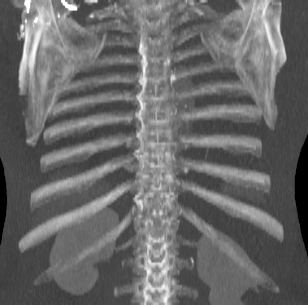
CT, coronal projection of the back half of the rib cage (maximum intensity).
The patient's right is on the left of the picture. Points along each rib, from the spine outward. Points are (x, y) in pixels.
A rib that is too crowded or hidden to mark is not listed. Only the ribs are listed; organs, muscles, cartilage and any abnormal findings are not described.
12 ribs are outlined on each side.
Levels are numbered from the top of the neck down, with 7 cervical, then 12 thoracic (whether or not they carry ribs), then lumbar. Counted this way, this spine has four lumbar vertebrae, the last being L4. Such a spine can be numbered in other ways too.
Right rib 1: (121, 13) (100, 14)
Right rib 2: (123, 27) (102, 26)
Right rib 3: (125, 42) (106, 44)
Right rib 4: (126, 59) (105, 60)
Right rib 5: (126, 76) (105, 79) (84, 83)
Right rib 6: (126, 95) (105, 97) (85, 103)
Right rib 7: (127, 116) (106, 118) (86, 124)
Right rib 8: (127, 139) (106, 142) (86, 150)
Right rib 9: (127, 159) (106, 168) (86, 179)
Right rib 10: (127, 185) (106, 199) (85, 211)
Right rib 11: (127, 220) (106, 239) (85, 251)
Right rib 12: (127, 244)
Left rib 1: (196, 5)
Left rib 2: (180, 20) (200, 17) (221, 15)
Left rib 3: (183, 36) (203, 27)
Left rib 4: (184, 54) (204, 49)
Left rib 5: (184, 71) (205, 67) (226, 69)
Left rib 6: (184, 93) (205, 88) (226, 87)
Left rib 7: (185, 114) (206, 112) (227, 112)
Left rib 8: (186, 140) (206, 140) (227, 141)
Left rib 9: (186, 162) (206, 167) (227, 173)
Left rib 10: (186, 185) (206, 194) (227, 204)
Left rib 11: (186, 212) (206, 228) (227, 247)
Left rib 12: (185, 241)